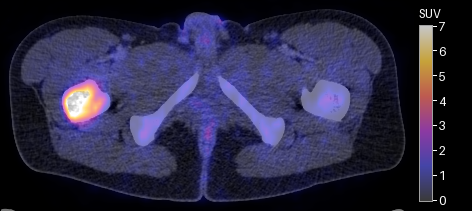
18F-FDG PET/CT, axial slice; fused image.
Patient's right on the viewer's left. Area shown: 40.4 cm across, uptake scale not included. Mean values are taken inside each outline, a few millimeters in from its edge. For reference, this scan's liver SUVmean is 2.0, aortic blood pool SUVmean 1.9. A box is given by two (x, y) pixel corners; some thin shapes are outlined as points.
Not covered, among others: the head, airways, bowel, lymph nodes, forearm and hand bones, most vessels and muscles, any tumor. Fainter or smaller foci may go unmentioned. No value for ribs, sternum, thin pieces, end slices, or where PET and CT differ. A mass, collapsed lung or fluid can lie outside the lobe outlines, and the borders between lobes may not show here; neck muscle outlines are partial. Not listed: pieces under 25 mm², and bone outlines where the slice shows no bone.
Pelvis.
Structures:
- Left gluteus maximus: (239, 131)-(350, 176); mean SUV 0.6
- Right gluteus maximus: (54, 131)-(175, 175); mean SUV 0.6
- Right iliopsoas muscle: (95, 68)-(102, 78)
- Left ischiopubic ramus and ischium: outline (217, 76) (227, 80) (262, 116) (282, 119) (284, 130) (278, 143) (263, 141) (256, 125) (223, 92); mean SUV 1.3
- Right ischiopubic ramus and ischium: outline (194, 74) (195, 86) (165, 114) (153, 138) (147, 144) (137, 143) (131, 132) (131, 117) (144, 117) (158, 111); mean SUV 1.5
- Left femur: (302, 80)-(349, 120); mean SUV 1.2
- Right femur: (62, 79)-(109, 122); overlapped by the focus
There is a focus of increased uptake in the right femur (peak above the display maximum of SUV 7), at (64, 85)-(100, 120).